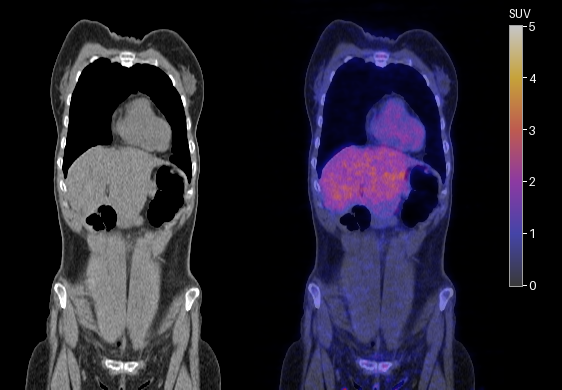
PET/CT with FDG, coronal reformat; left: CT; right: fused PET/CT.
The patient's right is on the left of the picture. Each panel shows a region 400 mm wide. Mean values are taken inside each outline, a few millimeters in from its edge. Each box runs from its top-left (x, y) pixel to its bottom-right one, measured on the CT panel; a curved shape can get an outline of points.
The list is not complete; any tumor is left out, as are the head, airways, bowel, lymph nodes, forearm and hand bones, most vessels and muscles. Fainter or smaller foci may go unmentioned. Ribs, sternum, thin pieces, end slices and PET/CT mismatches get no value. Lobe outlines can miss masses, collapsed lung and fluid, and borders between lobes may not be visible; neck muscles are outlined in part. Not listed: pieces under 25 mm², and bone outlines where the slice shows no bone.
The plane lies in the front part of the trunk.
On this slice:
Gallbladder: (79, 208) to (82, 213)
Liver: (66, 146) to (161, 218); SUVmean 2.1
Left lower lobe: (169, 150) to (191, 179)
Right lower lobe: outline (66, 142) (86, 142) (87, 144) (95, 145) (90, 145) (76, 156) (69, 163) (64, 175) (62, 165); SUVmean 0.4
Right middle lobe: (66, 101) to (118, 143); SUVmean 0.3
Left upper lobe: outline (136, 64) (157, 67) (170, 79) (171, 85) (176, 90) (182, 103) (182, 111) (184, 112) (187, 144) (187, 149) (184, 151) (173, 155) (171, 124) (150, 96) (138, 89) (138, 86) (134, 83) (130, 67); SUVmean 0.3
Right upper lobe: (70, 58) to (135, 100); SUVmean 0.3
Stomach: (123, 216) to (142, 224) and (148, 180) to (155, 196)
Myocardium: (147, 116) to (172, 151)
Left ventricle: (152, 122) to (167, 149); SUVmean 1.6
Right ventricle: (117, 97) to (155, 151); SUVmean 1.4
Left iliopsoas: (173, 311) to (182, 346)
Right iliopsoas: (64, 309) to (77, 348); SUVmean 0.6
Left ilium: (185, 287) to (198, 310); SUVmean 0.9
Left pubic bone near the pubic tubercle: (124, 362) to (137, 372)
Right ilium: (54, 283) to (65, 308); SUVmean 1.0
Right pubic bone near the pubic tubercle: (105, 360) to (121, 370); SUVmean 1.1
Sternum: (119, 52) to (133, 66)
Right ribs: (89, 56) to (95, 61) and (76, 71) to (79, 81) and (67, 96) to (69, 104) and (64, 116) to (67, 126) and (61, 139) to (65, 147) and (57, 159) to (61, 168) and (60, 180) to (65, 188)
Left ribs: (153, 60) to (157, 65) and (169, 75) to (174, 85) and (182, 96) to (184, 106) and (186, 118) to (189, 128) and (189, 142) to (194, 153) and (192, 163) to (195, 173) and (187, 187) to (191, 192)